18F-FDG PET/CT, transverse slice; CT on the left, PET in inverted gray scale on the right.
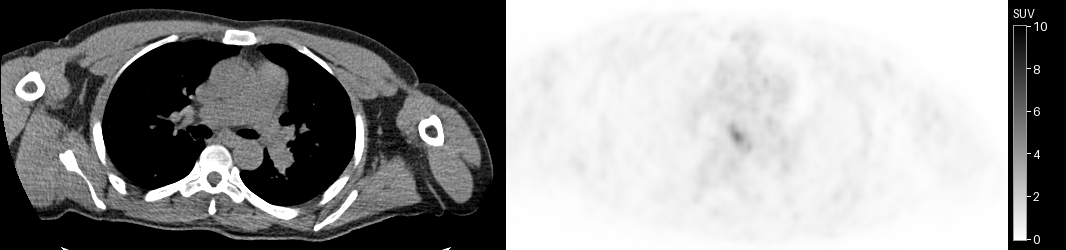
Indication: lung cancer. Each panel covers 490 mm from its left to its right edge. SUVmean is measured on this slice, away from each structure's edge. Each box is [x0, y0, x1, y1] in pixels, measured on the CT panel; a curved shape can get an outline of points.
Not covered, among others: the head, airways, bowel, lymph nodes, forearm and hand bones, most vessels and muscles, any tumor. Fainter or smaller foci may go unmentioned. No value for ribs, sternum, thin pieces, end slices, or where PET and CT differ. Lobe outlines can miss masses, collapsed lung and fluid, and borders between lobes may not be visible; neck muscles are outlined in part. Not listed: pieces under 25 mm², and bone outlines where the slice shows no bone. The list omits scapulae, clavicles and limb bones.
The slice passes through the chest.
The left lower lobe is at [240, 150, 334, 205], SUVmean 0.5. Right lower lobe, [114, 138, 203, 188], SUVmean 0.5. Left upper lobe [260, 44, 354, 179]: SUVmean 0.4. Right upper lobe [103, 41, 237, 159]: SUVmean 0.5. Aorta, [211, 61, 247, 97] and [234, 140, 263, 170], SUVmean 1.2. Pulmonary artery outline 263,66 276,67 283,75 282,91 271,110 277,134 287,149 288,160 283,165 275,160 250,123 211,125 200,117 200,110 204,107 237,100 247,94 255,72: SUVmean 1.2. Left deep back muscles, [217, 195, 250, 220], SUVmean 0.6. Right deep back muscles, [174, 192, 208, 216], SUVmean 0.6. Sternum at [224, 30, 255, 44]. Vertebrae (parts of two levels), outline 207,148 211,148 212,159 226,166 226,182 240,192 241,201 233,201 225,191 207,191 205,188 188,196 181,194 184,186 201,178 199,159 and [209, 200, 214, 213], SUVmean 1.0. Right ribs: [118, 35, 176, 73] and [94, 124, 105, 163] and outline 196,164 199,172 195,179 173,193 156,199 147,199 147,195 152,191 186,177 and [111, 175, 125, 193]. Left ribs: [300, 47, 333, 74] and [355, 117, 362, 165] and outline 234,169 243,184 261,200 296,213 290,217 278,217 254,205 230,181 and [320, 178, 347, 203].
Focal uptake in the chest, left of the midline, next to the aorta and the pulmonary artery, at [224, 128, 238, 145]: peak SUV 4.9 in this picture.